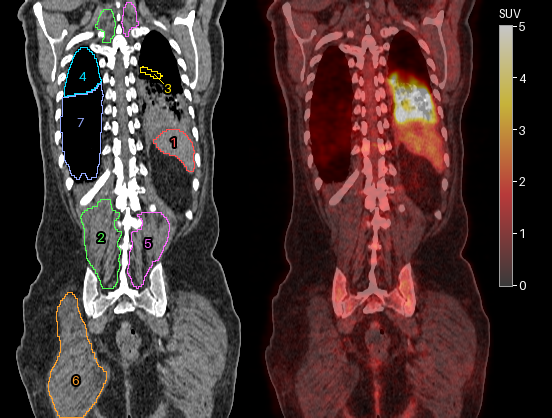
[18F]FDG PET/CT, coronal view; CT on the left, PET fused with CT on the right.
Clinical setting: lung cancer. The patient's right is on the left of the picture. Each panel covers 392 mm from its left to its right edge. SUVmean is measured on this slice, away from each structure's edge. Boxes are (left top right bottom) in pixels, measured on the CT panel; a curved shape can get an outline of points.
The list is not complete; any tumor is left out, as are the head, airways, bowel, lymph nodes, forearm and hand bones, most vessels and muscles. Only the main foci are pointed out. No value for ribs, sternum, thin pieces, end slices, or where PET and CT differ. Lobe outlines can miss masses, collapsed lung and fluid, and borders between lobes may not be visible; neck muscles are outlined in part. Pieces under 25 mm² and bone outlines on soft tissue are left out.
The plane lies in the back part of the trunk.
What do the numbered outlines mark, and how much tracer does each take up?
1: spleen, mean SUV 2.2
2: right paraspinal muscles, mean SUV 0.7
3: lower lobe of the left lung
4: upper lobe of the right lung, mean SUV 0.7
5: left paraspinal muscles, mean SUV 0.8
6: right gluteus maximus, mean SUV 0.6
7: lower lobe of the right lung, mean SUV 0.9
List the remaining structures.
Upper lobe of the left lung: (139 32 179 83); mean SUV 0.5
Left gluteus maximus: (163 291 225 417); mean SUV 0.6
Left gluteus medius: (168 277 171 284)
Left iliac bone: (150 262 166 316); mean SUV 1.9
Right iliac bone: (83 266 96 314); mean SUV 1.8
Sacrum: (92 279 154 318); mean SUV 1.4
Left scapula: outline 191,9 193,9 191,35 195,43 197,64 196,81 193,87 191,87 190,82 195,78 196,66 195,52 189,30 184,23 175,23 174,25 172,18 173,15 187,17; mean SUV 1.1
Right scapula: outline 34,4 39,4 41,7 44,29 49,37 53,39 56,37 57,39 62,35 63,30 66,32 61,40 53,43 55,54 53,80 51,73 54,66 54,54 35,16; mean SUV 0.8
Vertebrae (parts of 17 levels): (116 2 119 6) and (117 15 119 20) and (116 24 121 33) and (131 28 138 36) and (98 32 103 36) and (112 36 126 46) and (101 47 116 59) and (121 47 132 55) and (123 56 127 66) and (107 58 113 68) and (111 77 113 85) and (125 77 127 85) and (112 92 115 100) and (126 92 129 100) and (112 107 115 115) and (127 107 130 115) and (112 122 117 134) and (128 122 133 132) and (112 139 119 155) and (129 139 135 153) and (113 157 122 179) and (129 157 138 175) and (114 178 144 209) and (116 197 119 207) and (135 197 140 209) and (149 204 154 211) and (118 208 136 228) and (137 219 140 226) and (123 227 127 246) and (122 246 126 261) and (120 262 126 278); mean SUV 1.4
Right ribs: outline 85,32 89,32 91,36 89,38 84,38 83,40 78,40 66,50 68,43 73,37 84,34 and (90 43 100 51) and (60 56 71 66) and (99 58 105 66) and (57 73 64 83) and (103 73 108 83) and (106 88 110 98) and (56 92 61 100) and (105 105 111 113) and (55 109 59 121) and (104 124 110 130) and (55 131 59 143) and (103 146 110 153) and (59 154 63 166) and outline 106,171 108,171 108,175 102,185 96,189 96,192 89,201 80,203 84,195 92,192 100,176 and (66 178 72 188)
Left ribs: (153 21 165 29) and (139 28 147 35) and (170 41 180 53) and (134 43 139 50) and (130 56 135 65) and (178 60 185 70) and (129 73 133 83) and (182 75 187 83) and (131 86 135 98) and (185 90 190 100) and (132 101 137 113) and (188 107 193 117) and (134 118 138 128) and (192 127 197 140) and (136 141 141 149) and (196 154 199 166) and (139 165 146 175) and (193 178 197 190) and (186 212 191 218)
Increased uptake in the chest, left of the midline covers (140 73 185 123) (peak above the display maximum of SUV 5).